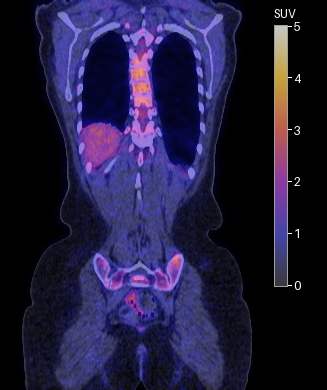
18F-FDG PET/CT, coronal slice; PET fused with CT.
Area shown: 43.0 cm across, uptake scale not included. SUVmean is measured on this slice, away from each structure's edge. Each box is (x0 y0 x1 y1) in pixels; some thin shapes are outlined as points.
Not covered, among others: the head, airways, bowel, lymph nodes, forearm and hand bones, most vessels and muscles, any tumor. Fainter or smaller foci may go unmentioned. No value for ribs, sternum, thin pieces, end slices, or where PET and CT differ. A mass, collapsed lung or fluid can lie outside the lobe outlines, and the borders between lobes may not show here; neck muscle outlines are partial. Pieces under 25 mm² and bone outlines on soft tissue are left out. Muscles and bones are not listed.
The plane lies in the back part of the trunk.
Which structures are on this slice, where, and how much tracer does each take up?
[{"structure": "liver", "location": "(85 122 118 164)", "uptake": "mean SUV 2.2"}, {"structure": "lower lobe of the left lung", "location": "(152 41 198 162)", "uptake": "mean SUV 0.4"}, {"structure": "lower lobe of the right lung", "location": "(82 49 128 130)", "uptake": "mean SUV 0.4"}, {"structure": "upper lobe of the left lung", "location": "outline 170,36 177,36 186,41 193,56 193,63 182,55 172,42 164,40"}, {"structure": "upper lobe of the right lung", "location": "(89 34 123 57)", "uptake": "mean SUV 0.4"}]